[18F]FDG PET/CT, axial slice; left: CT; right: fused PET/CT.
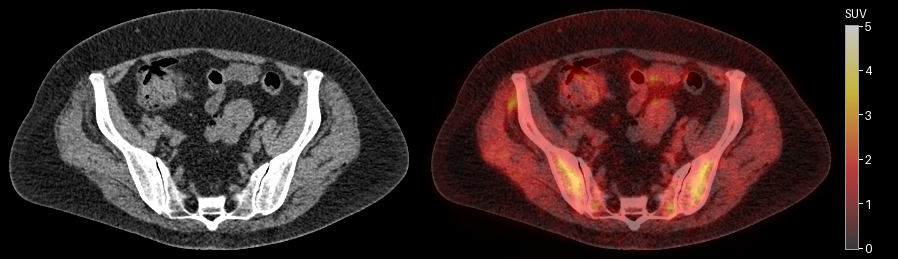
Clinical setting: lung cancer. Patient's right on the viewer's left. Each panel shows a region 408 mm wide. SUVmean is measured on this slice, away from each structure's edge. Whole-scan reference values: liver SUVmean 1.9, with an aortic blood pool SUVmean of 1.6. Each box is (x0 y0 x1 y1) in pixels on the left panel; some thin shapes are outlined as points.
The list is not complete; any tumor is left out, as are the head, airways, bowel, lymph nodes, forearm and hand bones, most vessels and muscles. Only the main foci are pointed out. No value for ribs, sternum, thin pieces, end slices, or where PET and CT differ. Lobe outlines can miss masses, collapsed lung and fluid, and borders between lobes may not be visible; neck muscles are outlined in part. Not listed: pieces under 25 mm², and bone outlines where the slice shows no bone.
Pelvic level.
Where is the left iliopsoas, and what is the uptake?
At (258 83 310 155); SUVmean about 0.9.
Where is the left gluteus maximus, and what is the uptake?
Outline 327,174 334,174 334,181 308,209 289,221 264,224 276,219 300,191; SUVmean about 1.1.
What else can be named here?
Right iliac vein: (161 123 171 135)
Right iliac artery: (155 116 162 122)
Right deep back muscles: (183 219 203 229)
Left iliac vein: (249 136 260 152)
Left gluteus medius: outline 335,91 345,97 353,113 356,150 350,158 318,170 292,189 292,180 301,160 331,132 332,94; SUVmean about 1.3
Right gluteus minimus: outline 86,90 91,93 92,115 97,127 119,155 110,152 84,127 81,94; SUVmean about 1.5
Sacrum: outline 160,163 168,171 177,192 183,196 180,201 189,213 197,212 200,197 223,197 223,210 226,213 236,210 240,202 237,194 246,189 252,174 262,166 265,172 254,194 256,212 246,219 223,219 213,230 200,219 170,218 164,210 166,191; SUVmean about 1.9
Left deep back muscles: (224 222 240 230)
Right gluteus medius: outline 70,102 77,103 80,129 86,138 125,166 131,185 96,170 80,169 63,158 58,147 58,119; SUVmean about 1.5
Right iliopsoas: (107 96 160 149); SUVmean about 0.9
Left ilium: outline 311,70 322,73 317,86 319,125 297,156 282,204 273,212 257,212 255,202 261,180 267,172 267,163 285,153 297,141 311,113 311,93 306,78 306,71; SUVmean about 2.2
Right gluteus maximus: outline 89,176 99,176 120,186 138,202 162,214 171,226 158,226 127,212 106,198; SUVmean about 1.2
Right ilium: outline 97,73 103,76 112,125 127,142 156,160 163,188 163,209 160,212 144,201 126,157 101,132 95,90 89,78 90,74; SUVmean about 2.2
Left gluteus minimus: (311 83 331 145); SUVmean about 1.0